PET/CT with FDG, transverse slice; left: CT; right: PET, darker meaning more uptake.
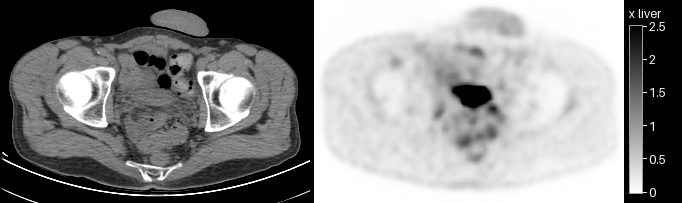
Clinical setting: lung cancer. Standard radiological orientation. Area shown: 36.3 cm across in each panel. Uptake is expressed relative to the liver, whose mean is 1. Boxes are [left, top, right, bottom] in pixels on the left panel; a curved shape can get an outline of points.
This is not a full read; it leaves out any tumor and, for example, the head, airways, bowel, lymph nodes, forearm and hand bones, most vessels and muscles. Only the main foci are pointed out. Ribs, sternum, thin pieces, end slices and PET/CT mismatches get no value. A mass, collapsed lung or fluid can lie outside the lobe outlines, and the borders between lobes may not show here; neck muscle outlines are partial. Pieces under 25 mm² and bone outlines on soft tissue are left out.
Pelvis.
Structures:
- Urinary bladder: [128, 85, 143, 99]
- Left external iliac or femoral artery: [207, 54, 215, 60]
- Right external iliac or femoral artery: [98, 48, 106, 55]
- Left external iliac or femoral vein: [197, 58, 207, 69]
- Right external iliac or femoral vein: [106, 54, 114, 63]
- Left gluteus maximus: [185, 126, 287, 173]; mean uptake 0.3 times the liver's
- Right gluteus maximus: [27, 124, 125, 171]; mean uptake 0.3 times the liver's
- Left gluteus medius: [257, 67, 291, 131]; mean uptake 0.3 times the liver's
- Right gluteus medius: [13, 61, 50, 128]; mean uptake 0.3 times the liver's
- Left gluteus minimus: [246, 67, 268, 123]; mean uptake 0.4 times the liver's
- Right gluteus minimus: outline 48,77 54,98 71,120 58,116 44,98 43,86
- Left iliopsoas: [210, 51, 244, 72]; mean uptake 0.4 times the liver's
- Right iliopsoas: [68, 46, 102, 65]; mean uptake 0.5 times the liver's
- Left ilium and acetabulum: [198, 71, 248, 131]; mean uptake 0.3 times the liver's
- Right ilium and acetabulum: [65, 67, 113, 127]; mean uptake 0.4 times the liver's
- Sacrum: outline 128,161 162,168 177,164 181,166 172,169 162,179 158,178 158,174 149,174 148,180 136,167 128,165 126,163
- Left femur: [219, 77, 252, 113]; mean uptake 0.1 times the liver's
- Right femur: [58, 71, 91, 107]; mean uptake 0.2 times the liver's
Increased uptake in or close to the urinary bladder lies at [138, 85, 176, 108]; peak above 2.5 times the liver's mean, the top of the scale.